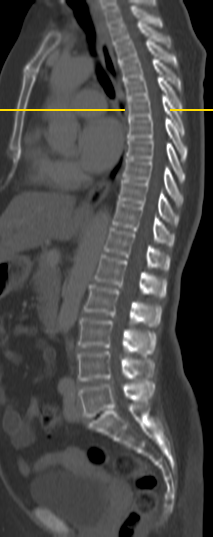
The yellow line on this side view shows where the following axial slice lies.
The line crosses the T6 vertebral body.
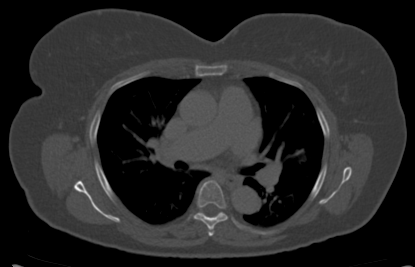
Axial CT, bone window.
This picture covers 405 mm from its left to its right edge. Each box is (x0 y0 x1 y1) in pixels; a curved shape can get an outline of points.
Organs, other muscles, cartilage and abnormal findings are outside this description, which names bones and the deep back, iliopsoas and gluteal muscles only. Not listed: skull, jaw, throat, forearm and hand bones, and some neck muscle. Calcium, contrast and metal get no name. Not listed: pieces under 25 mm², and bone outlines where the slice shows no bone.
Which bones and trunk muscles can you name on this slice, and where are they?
Structures:
- Part of T5: (207 229 214 234)
- T6 vertebra: (198 181 225 208) and (193 214 228 228)
- Left 4th rib: (269 73 302 88)
- Left 5th rib: (317 109 328 137)
- Left 6th rib: (311 166 325 200)
- Left 7th rib: (232 217 258 232)
- Right 4th rib: (109 72 145 94)
- Right 5th rib: (89 112 99 143)
- Right 6th rib: (95 161 113 200)
- Sternum: (195 65 226 76)
- Left scapula: (320 167 351 203)
- Right scapula: (74 181 118 221)
- Left deep back muscles: (215 223 247 242)
- Right deep back muscles: (177 223 205 239)